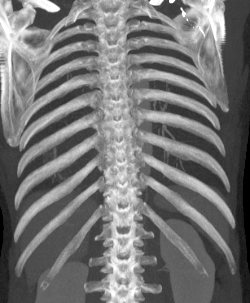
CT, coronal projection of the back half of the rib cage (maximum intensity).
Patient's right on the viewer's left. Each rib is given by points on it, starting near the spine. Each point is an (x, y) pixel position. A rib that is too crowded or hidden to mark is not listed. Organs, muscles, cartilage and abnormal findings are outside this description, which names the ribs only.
Right 1st rib: (81, 5)
Left 1st rib: (139, 3)
Right 2nd rib: (81, 16) (61, 23)
Left 2nd rib: (139, 12) (161, 17)
Right 3rd rib: (82, 29) (62, 36)
Left 3rd rib: (140, 26) (161, 27)
Right 4th rib: (83, 46) (62, 51)
Left 4th rib: (141, 42) (162, 42) (182, 51)
Right 5th rib: (84, 62) (63, 69) (43, 82)
Left 5th rib: (142, 58) (163, 59) (184, 66)
Right 6th rib: (85, 80) (65, 89) (45, 100)
Left 6th rib: (143, 74) (164, 76) (185, 82)
Right 7th rib: (86, 100) (66, 109) (46, 120)
Left 7th rib: (144, 94) (165, 97) (186, 102)
Right 8th rib: (88, 121) (68, 131) (48, 143)
Left 8th rib: (145, 115) (167, 118) (188, 124)
Right 9th rib: (89, 143) (70, 157) (50, 169)
Left 9th rib: (147, 137) (169, 145) (190, 153)
Right 10th rib: (91, 164) (71, 183) (51, 196)
Left 10th rib: (149, 160) (171, 173) (192, 183)
Right 11th rib: (93, 188) (72, 206) (52, 225)
Left 11th rib: (151, 182) (172, 197) (193, 214)
Right 12th rib: (93, 218) (73, 245) (52, 273)
Left 12th rib: (152, 214) (173, 237) (193, 258)